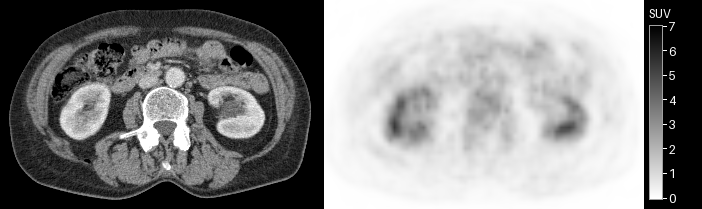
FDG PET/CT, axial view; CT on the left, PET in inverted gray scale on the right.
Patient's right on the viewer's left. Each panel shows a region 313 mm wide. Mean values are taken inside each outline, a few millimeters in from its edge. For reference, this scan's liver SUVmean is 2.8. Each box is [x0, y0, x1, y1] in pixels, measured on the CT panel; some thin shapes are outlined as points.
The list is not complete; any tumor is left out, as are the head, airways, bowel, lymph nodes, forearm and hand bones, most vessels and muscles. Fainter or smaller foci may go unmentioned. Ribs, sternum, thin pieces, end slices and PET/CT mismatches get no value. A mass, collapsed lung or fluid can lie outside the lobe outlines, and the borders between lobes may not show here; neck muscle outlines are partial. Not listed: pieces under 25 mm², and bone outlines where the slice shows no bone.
Abdomen.
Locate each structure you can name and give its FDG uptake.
Left kidney at [208, 87, 264, 138]. Right kidney at [60, 82, 110, 138]. Aorta, [165, 67, 184, 86], mean SUV 1.8, below the liver. The IVC is at [139, 76, 158, 87]. Left paraspinal muscles [174, 141, 233, 183]: mean SUV 0.6. Right paraspinal muscles [97, 144, 159, 183]: mean SUV 0.6. Left psoas muscle at [190, 98, 202, 124]. Right psoas muscle, [123, 95, 138, 126], mean SUV 0.8. Vertebrae (parts of two levels), [120, 87, 190, 150] and [148, 135, 158, 144] and [174, 135, 182, 147], mean SUV 2.3.
On PET there is increased uptake at [233, 123, 250, 132], in or next to the left kidney (SUV up to 5.1 here). Increased uptake in or close to the right kidney lies at [67, 117, 75, 133] and [74, 101, 79, 108]; brightest of these: SUV up to 5.5 here.